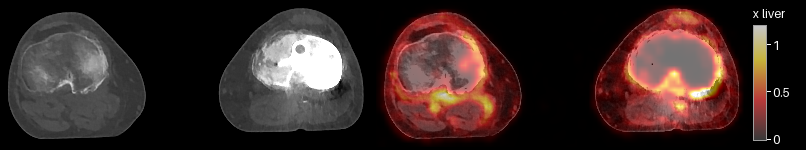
18F-FDG PET/CT, axial slice (bone window); left: CT; right: fused PET/CT.
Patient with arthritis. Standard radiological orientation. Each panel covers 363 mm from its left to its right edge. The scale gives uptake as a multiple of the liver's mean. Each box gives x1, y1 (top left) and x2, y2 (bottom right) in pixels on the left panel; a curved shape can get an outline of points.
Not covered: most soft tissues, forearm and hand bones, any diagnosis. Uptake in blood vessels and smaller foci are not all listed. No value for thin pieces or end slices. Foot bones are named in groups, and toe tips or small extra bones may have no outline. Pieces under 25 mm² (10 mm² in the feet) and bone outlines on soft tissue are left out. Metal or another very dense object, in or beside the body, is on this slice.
Level of the knees.
Left femur x1=308 y1=55 x2=344 y2=92: mean uptake 0.1 times the liver's. The left tibia is at x1=254 y1=28 x2=342 y2=87, mean uptake 0.1 times the liver's away from the focus. Right tibia, x1=21 y1=30 x2=107 y2=93, mean uptake 0.2 times the liver's.
A focus of increased uptake lies in the left knee region, next to the left femur, at x1=314 y1=69 x2=345 y2=98; peak above 1.2 times the liver's mean, the top of the scale. Focal uptake in the left tibia, at x1=295 y1=72 x2=300 y2=76: peak uptake 1.1 times the liver's mean. A blood vessel, other physiologic uptake, inflammation or a lesion can look like this.